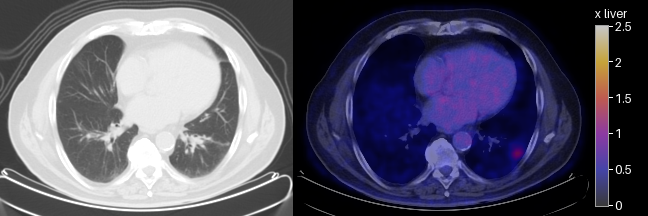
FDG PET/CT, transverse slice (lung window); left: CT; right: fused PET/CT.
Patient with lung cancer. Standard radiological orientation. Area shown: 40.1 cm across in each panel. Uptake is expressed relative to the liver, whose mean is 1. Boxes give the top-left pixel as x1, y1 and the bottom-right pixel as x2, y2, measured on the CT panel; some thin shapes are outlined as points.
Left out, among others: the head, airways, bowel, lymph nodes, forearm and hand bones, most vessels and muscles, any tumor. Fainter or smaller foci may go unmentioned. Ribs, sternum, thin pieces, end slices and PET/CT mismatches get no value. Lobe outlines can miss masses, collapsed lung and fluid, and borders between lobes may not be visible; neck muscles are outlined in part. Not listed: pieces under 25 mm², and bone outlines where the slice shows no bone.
The slice passes through the chest.
Left lower lobe, x1=170 y1=121 x2=233 y2=177, mean uptake 0.3 times the liver's. The right lower lobe is at x1=57 y1=106 x2=138 y2=182, mean uptake 0.3 times the liver's. Right middle lobe, x1=57 y1=35 x2=125 y2=112, mean uptake 0.3 times the liver's. Left upper lobe x1=189 y1=36 x2=238 y2=137: mean uptake 0.2 times the liver's. Myocardium, outline 200,57 216,65 218,84 206,105 194,113 185,114 182,110 197,103 206,93 212,80 210,69 205,64 198,64 178,81 166,79 164,76 186,62, mean uptake 0.6 times the liver's. Left atrium, x1=127 y1=95 x2=180 y2=127, mean uptake 0.7 times the liver's. Right atrium x1=116 y1=56 x2=148 y2=95: mean uptake 0.6 times the liver's. Left ventricle, x1=158 y1=65 x2=211 y2=109, mean uptake 0.7 times the liver's. Right ventricle, x1=141 y1=44 x2=200 y2=76, mean uptake 0.6 times the liver's. Aorta x1=155 y1=131 x2=174 y2=150: mean uptake 0.6 times the liver's. Left deep back muscles, x1=154 y1=180 x2=183 y2=193, mean uptake 0.3 times the liver's. The right deep back muscles are at x1=118 y1=181 x2=145 y2=195, mean uptake 0.2 times the liver's. Left scapula at x1=247 y1=133 x2=257 y2=142. Sternum at x1=138 y1=24 x2=157 y2=34. Vertebrae (parts of three levels): outline 142,139 147,139 159,154 158,165 161,172 159,175 153,174 156,170 155,163 158,162 153,149 142,144 137,150 137,160 130,153 130,149 136,142 and x1=136 y1=167 x2=144 y2=176 and x1=137 y1=176 x2=159 y2=187 and x1=148 y1=191 x2=151 y2=195. The right ribs are at x1=57 y1=53 x2=70 y2=79 and x1=49 y1=97 x2=55 y2=124 and outline 57,148 62,150 79,178 90,188 83,185 70,173 62,162 and x1=118 y1=164 x2=135 y2=182. The left ribs are at x1=200 y1=30 x2=205 y2=33 and x1=226 y1=48 x2=239 y2=73 and x1=239 y1=89 x2=245 y2=112 and x1=228 y1=132 x2=240 y2=160 and x1=162 y1=163 x2=183 y2=179.